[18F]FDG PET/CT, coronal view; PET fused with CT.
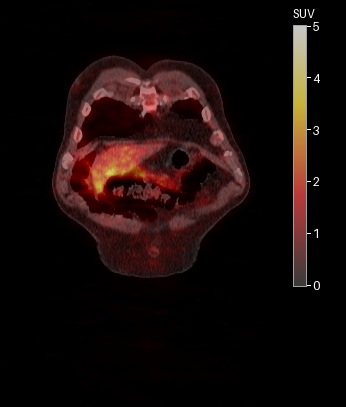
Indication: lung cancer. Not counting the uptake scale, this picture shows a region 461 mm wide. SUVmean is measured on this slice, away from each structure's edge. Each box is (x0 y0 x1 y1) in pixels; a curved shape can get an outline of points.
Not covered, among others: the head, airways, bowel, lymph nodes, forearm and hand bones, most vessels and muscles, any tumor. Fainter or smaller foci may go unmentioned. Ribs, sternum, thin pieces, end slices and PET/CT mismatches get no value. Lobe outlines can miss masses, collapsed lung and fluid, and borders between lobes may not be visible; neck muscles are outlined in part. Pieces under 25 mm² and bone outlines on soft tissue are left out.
The plane lies in the front part of the trunk.
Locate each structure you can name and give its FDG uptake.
Liver (91 144 163 190): SUVmean 2.2. The right middle lobe is at (80 101 142 143) and (146 114 150 121), SUVmean 0.4. The left upper lobe is at (173 99 201 119). Right upper lobe at (101 99 114 102). Stomach, (169 146 191 170), SUVmean 0.1. Sternum: (139 84 158 112). Right ribs at (94 90 107 98) and (82 103 90 115) and (74 128 81 140) and (62 154 69 166). Left ribs: (187 88 198 97) and (202 107 210 121) and (216 131 222 140).